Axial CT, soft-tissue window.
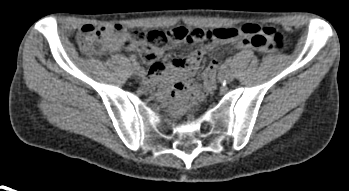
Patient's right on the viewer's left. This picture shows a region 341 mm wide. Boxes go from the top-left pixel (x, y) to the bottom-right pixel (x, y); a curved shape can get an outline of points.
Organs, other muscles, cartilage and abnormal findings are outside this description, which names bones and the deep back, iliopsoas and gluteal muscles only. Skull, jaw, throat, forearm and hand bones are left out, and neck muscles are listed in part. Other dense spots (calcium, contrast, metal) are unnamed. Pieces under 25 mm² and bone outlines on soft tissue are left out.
Pelvis.
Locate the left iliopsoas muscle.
Outline (304, 34) (306, 42) (300, 56) (261, 82) (252, 85) (242, 82) (228, 66) (230, 58) (241, 51) (251, 51) (259, 63) (268, 55) (289, 54).
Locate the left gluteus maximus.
Outline (298, 109) (301, 111) (300, 117) (288, 131) (255, 150) (247, 151) (259, 132).
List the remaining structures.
Right paraspinal muscles: (155, 154) to (181, 168)
Right iliopsoas muscle: (64, 43) to (134, 83)
Right gluteus maximus: outline (39, 101) (60, 104) (92, 118) (141, 160) (122, 156) (92, 137) (56, 125) (44, 116)
Sacrum: outline (232, 91) (240, 94) (232, 106) (231, 134) (224, 135) (218, 153) (199, 151) (187, 168) (184, 160) (175, 154) (155, 156) (151, 148) (142, 148) (141, 121) (130, 95) (154, 112) (158, 118) (155, 121) (158, 133) (171, 137) (175, 127) (200, 120) (205, 112) (217, 106)
Left paraspinal muscles: (196, 154) to (217, 167)
Right gluteus minimus: outline (39, 37) (46, 44) (52, 59) (81, 83) (64, 79) (47, 68) (38, 54) (36, 40)
Right gluteus medius: outline (25, 55) (30, 55) (59, 80) (78, 87) (98, 101) (107, 119) (70, 103) (47, 99) (33, 90) (25, 79)
Left iliac bone: outline (312, 18) (326, 21) (331, 34) (311, 59) (279, 77) (264, 92) (251, 133) (243, 147) (236, 150) (232, 124) (241, 89) (271, 80) (294, 63) (304, 50)
Left gluteus medius: outline (327, 47) (332, 49) (334, 57) (317, 85) (271, 122) (256, 126) (259, 111) (270, 92) (308, 69)
Right iliac bone: outline (47, 17) (55, 18) (63, 50) (84, 74) (118, 87) (127, 97) (129, 95) (127, 99) (137, 115) (140, 134) (135, 150) (119, 136) (98, 91) (68, 73) (53, 56) (47, 38) (35, 26)